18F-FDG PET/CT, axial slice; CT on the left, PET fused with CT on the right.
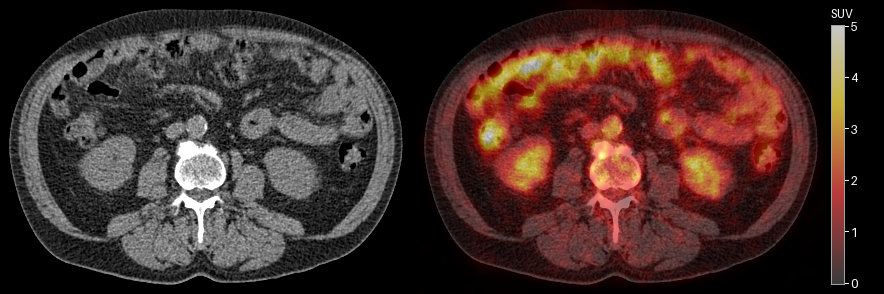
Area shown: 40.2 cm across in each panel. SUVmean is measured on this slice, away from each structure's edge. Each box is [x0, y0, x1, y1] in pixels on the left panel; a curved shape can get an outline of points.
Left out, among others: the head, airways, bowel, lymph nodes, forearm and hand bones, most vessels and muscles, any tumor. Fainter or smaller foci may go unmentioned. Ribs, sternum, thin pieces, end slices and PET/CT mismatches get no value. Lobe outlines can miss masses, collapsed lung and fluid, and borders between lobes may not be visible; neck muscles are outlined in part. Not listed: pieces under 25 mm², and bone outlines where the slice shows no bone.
Abdomen.
Outlined structures:
- Left kidney: [264, 148, 315, 198]; mean SUV 2.7
- Right kidney: [82, 136, 135, 190]; mean SUV 2.6
- Aorta: [185, 114, 206, 136]; mean SUV 2.7
- IVC: [165, 122, 184, 138]
- Left paraspinal muscles: [207, 213, 280, 264]; mean SUV 0.6
- Right paraspinal muscles: [125, 213, 195, 264]; mean SUV 0.7
- Left psoas muscle: [230, 153, 263, 201]; mean SUV 0.8
- Right psoas muscle: [138, 151, 167, 198]; mean SUV 0.9
- Vertebra: [175, 148, 224, 189] and outline 182,194 198,204 211,197 218,197 212,206 203,211 201,241 198,236 199,222 196,211 185,206 183,199 180,203 173,204; mean SUV 2.2
There is also increased uptake at [103, 58, 127, 75], [68, 127, 81, 144] and [173, 53, 183, 63] (brightest of these: peak above the display maximum of SUV 5), outside the named organs.